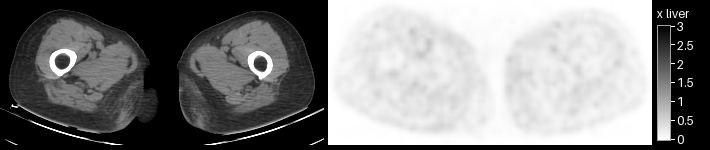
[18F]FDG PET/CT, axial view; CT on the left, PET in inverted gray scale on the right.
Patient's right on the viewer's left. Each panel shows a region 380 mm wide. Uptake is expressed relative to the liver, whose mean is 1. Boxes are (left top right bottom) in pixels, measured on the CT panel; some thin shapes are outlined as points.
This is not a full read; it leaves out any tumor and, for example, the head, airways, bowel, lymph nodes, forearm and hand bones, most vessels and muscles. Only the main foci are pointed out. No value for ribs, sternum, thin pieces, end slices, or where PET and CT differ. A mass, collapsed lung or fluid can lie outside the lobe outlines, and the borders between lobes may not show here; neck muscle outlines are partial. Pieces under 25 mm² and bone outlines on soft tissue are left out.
Upper thighs.
| Structure | Location | Uptake |
|---|---|---|
| left gluteus maximus | (237 85 274 111) | about 0.3 x liver |
| right gluteus maximus | (48 85 94 110) | about 0.3 x liver |
| left femur | (248 51 272 78) | about 0.2 x liver |
| right femur | (49 49 76 76) | about 0.2 x liver |